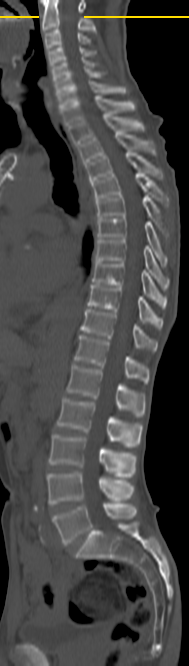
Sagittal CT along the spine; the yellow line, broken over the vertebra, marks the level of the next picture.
The line runs through the body of C2.
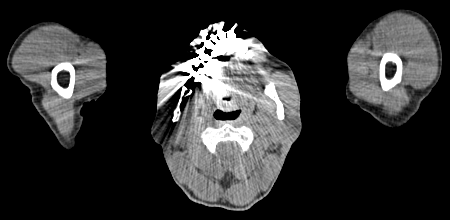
Transverse CT slice, soft-tissue window.
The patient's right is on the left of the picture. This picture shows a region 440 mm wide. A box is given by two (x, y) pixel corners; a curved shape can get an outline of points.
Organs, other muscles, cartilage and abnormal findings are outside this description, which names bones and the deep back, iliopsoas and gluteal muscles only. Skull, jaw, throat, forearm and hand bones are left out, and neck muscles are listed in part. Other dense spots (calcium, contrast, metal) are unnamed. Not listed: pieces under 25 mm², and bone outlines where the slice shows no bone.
Anatomy:
C2 vertebra: (203, 125)-(252, 150)
Left humerus: (380, 52)-(401, 90)
Right humerus: (51, 62)-(74, 98)